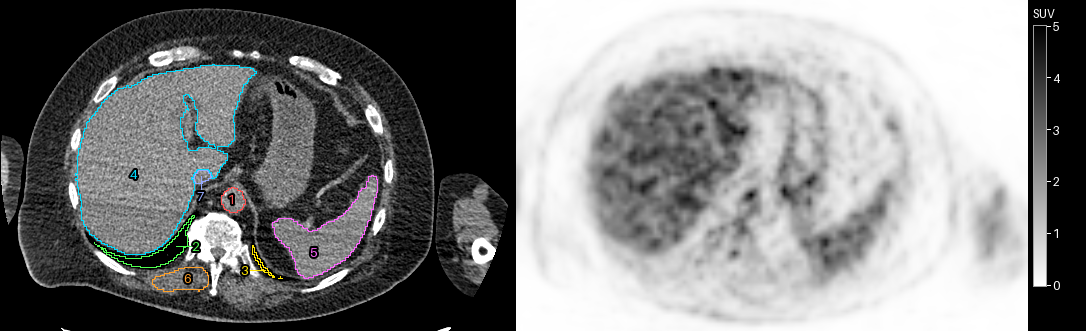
FDG PET/CT, transverse slice; left: CT; right: PET, darker meaning more uptake.
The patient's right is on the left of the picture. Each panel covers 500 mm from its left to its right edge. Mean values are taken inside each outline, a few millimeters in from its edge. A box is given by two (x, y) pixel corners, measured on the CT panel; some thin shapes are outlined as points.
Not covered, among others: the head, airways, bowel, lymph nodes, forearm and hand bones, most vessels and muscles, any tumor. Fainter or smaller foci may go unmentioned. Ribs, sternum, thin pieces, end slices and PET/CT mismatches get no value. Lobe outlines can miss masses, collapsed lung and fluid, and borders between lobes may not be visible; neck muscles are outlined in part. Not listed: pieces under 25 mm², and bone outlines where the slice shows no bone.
Lower chest and upper abdomen.
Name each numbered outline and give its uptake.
1: aorta, mean SUV 2.9
2: lower lobe of the right lung
3: lower lobe of the left lung
4: liver, mean SUV 2.9
5: spleen, mean SUV 2.6
6: right paraspinal muscles, mean SUV 0.8
7: IVC
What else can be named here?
Stomach with its contents: (249, 73)-(316, 206); mean SUV 1.8; within 1 cm of its outline or inside it: SUV up to 4.7 here
Portal or splenic vein: (183, 110)-(193, 141)
Left paraspinal muscles: (220, 272)-(270, 304); mean SUV 0.9
Left humerus: (471, 238)-(494, 263); mean SUV 1.0
Vertebrae (parts of two levels): (191, 213)-(242, 274) and (211, 264)-(220, 294); mean SUV 1.9
Right ribs: (95, 76)-(116, 101) and (72, 128)-(79, 147) and (69, 182)-(76, 207) and (187, 239)-(197, 258) and (95, 252)-(134, 274)
Left ribs: (366, 105)-(382, 132) and (386, 161)-(391, 181) and (374, 208)-(384, 234) and (239, 246)-(259, 277) and (308, 268)-(348, 291)